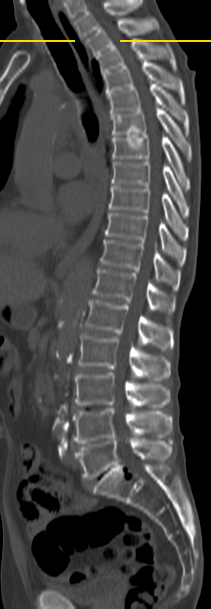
The yellow line on this side view shows where the following axial slice lies.
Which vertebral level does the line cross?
The line runs through the body of T2.
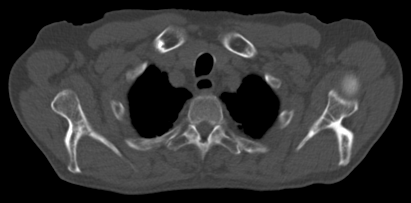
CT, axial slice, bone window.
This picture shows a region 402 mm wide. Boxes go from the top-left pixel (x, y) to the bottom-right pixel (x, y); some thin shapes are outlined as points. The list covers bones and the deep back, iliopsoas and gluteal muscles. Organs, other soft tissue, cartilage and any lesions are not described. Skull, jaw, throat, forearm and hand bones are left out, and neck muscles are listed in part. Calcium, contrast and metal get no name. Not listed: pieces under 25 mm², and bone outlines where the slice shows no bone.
Structures:
- T2: (187, 96) to (222, 123)
- Part of T3: (167, 125) to (239, 154)
- Left rib 1: (266, 75) to (280, 89)
- Left rib 2: (278, 110) to (293, 127)
- Left rib 3: (230, 132) to (266, 152)
- Right rib 1: (127, 62) to (146, 81)
- Right rib 2: (110, 101) to (125, 120)
- Right rib 3: outline (179, 126) (181, 129) (177, 135) (166, 143) (152, 148) (133, 148) (125, 141) (151, 139) (157, 136) (158, 138)
- Left clavicle: (221, 32) to (257, 57)
- Right clavicle: (152, 26) to (185, 53)
- Left humerus: (337, 74) to (360, 96)
- Left scapula: outline (334, 87) (358, 100) (357, 109) (342, 120) (342, 125) (354, 135) (349, 160) (343, 165) (338, 164) (336, 139) (329, 129) (320, 131) (299, 147) (310, 124) (324, 110) (328, 94)
- Right scapula: outline (64, 89) (77, 95) (89, 122) (117, 152) (93, 138) (82, 137) (76, 149) (79, 172) (68, 168) (69, 156) (63, 140) (68, 123) (51, 107) (56, 94)
- Left paraspinal muscles: (207, 147) to (237, 171)
- Right paraspinal muscles: (164, 147) to (199, 172)